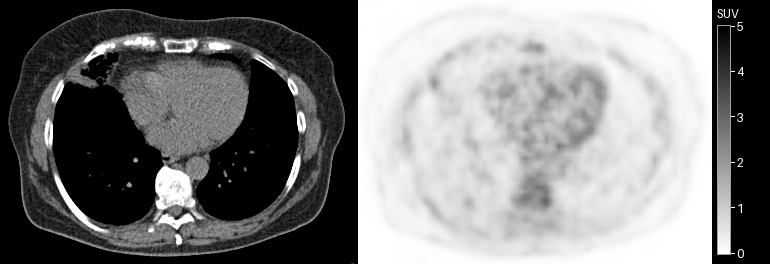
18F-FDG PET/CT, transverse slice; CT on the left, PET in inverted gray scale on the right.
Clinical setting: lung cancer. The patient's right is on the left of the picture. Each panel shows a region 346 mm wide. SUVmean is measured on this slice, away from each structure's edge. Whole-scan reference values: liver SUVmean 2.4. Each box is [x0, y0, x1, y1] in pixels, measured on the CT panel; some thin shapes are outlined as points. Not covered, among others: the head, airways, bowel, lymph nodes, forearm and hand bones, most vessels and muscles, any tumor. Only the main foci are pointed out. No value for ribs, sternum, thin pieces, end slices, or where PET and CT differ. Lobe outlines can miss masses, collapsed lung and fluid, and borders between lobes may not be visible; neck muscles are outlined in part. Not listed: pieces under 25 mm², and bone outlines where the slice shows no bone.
The slice passes through the chest.
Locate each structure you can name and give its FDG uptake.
The left lower lobe is at [197, 116, 296, 219], SUVmean about 0.6, well below the liver. The right lower lobe is at [53, 85, 161, 224], SUVmean about 0.7, well below the liver. Right middle lobe: [82, 54, 116, 87]. Left upper lobe, [234, 60, 293, 136] and [214, 54, 235, 59], SUVmean about 0.3, well below the liver. The myocardium is at outline 219,66 235,68 246,77 250,99 246,116 238,129 223,141 211,142 210,137 223,131 239,112 242,101 239,80 230,73 220,73 195,101 176,107 176,103 205,74, SUVmean about 1.9, below the liver. Left atrium, [147, 119, 209, 153], SUVmean about 1.5, below the liver. Right atrium [120, 74, 169, 129]: SUVmean about 1.3, below the liver. Left ventricle [176, 74, 241, 136]: SUVmean about 1.5, below the liver. Right ventricle [147, 60, 216, 104]: SUVmean about 1.3, below the liver. The aorta is at [185, 157, 209, 179], SUVmean about 1.4, below the liver. Left deep back muscles, [182, 225, 224, 241], SUVmean about 0.9. The right deep back muscles are at [131, 225, 173, 242], SUVmean about 0.9. The sternum is at [163, 40, 194, 51]. Vertebrae (parts of three levels) at [157, 166, 187, 181] and [156, 179, 190, 209] and [156, 216, 193, 227] and [148, 225, 153, 232] and [176, 234, 181, 242]. Right ribs at [83, 45, 106, 61] and [53, 82, 62, 102] and [45, 120, 52, 147] and outline 56,177 73,204 93,225 107,232 88,226 71,210 60,192 and [156, 201, 160, 215]. Left ribs: [256, 56, 275, 69] and [288, 79, 296, 95] and [297, 113, 304, 133] and [285, 157, 298, 193] and [191, 201, 200, 216].